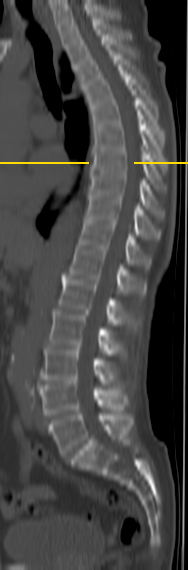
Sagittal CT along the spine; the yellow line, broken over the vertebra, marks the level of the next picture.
The line crosses the T8 vertebral body.
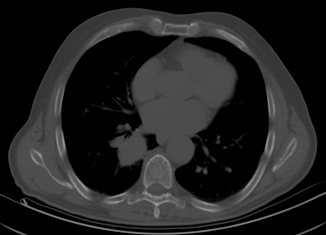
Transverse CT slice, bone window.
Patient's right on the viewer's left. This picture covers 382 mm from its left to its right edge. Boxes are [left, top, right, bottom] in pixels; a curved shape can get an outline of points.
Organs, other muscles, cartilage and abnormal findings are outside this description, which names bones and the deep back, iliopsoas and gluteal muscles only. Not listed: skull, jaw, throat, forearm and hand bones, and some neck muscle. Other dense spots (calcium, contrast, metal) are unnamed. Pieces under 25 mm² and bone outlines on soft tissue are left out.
On this slice:
Part of T7: [154, 206, 158, 217]
T8 vertebra: [143, 155, 171, 188] and [127, 190, 184, 207]
Left 5th rib: [267, 90, 274, 118]
Left 6th rib: [265, 133, 274, 156]
Left 7th rib: outline 260,167 263,168 263,171 257,183 238,202 241,191
Left 8th rib: [192, 198, 216, 211]
Right 4th rib: [88, 38, 97, 45]
Right 5th rib: [55, 86, 62, 115]
Right 6th rib: [56, 131, 65, 157]
Right 7th rib: [69, 174, 90, 199]
Right 8th rib: [106, 193, 127, 203]
Sternum: [160, 23, 189, 35]
Left scapula: outline 294,138 296,140 294,150 277,169 273,170 289,143
Right scapula: outline 32,149 41,155 44,164 55,178 69,183 73,187 70,188 57,182 43,166 37,164 30,155
Left deep back muscles: [161, 205, 195, 218]
Right deep back muscles: [121, 202, 151, 216]